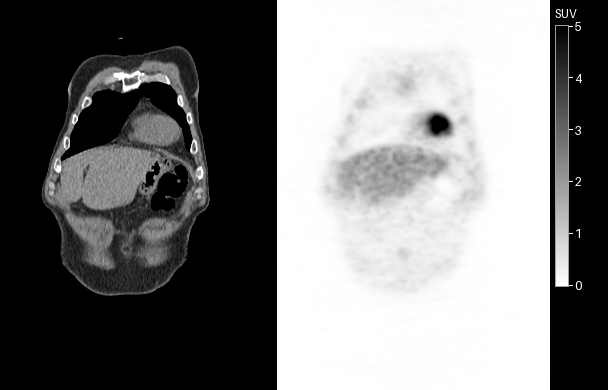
PET/CT with FDG, coronal slice; CT on the left, PET in inverted gray scale on the right.
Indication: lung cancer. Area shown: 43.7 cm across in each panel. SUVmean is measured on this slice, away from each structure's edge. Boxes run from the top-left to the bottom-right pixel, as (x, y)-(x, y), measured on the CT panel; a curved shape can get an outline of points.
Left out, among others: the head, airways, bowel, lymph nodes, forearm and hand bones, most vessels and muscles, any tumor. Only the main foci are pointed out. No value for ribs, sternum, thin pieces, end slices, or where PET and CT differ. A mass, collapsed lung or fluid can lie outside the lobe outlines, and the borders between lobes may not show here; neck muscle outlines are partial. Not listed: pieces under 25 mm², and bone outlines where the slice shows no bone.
The plane lies in the front part of the trunk.
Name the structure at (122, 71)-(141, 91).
Sternum.
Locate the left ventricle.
At (165, 124)-(176, 138).
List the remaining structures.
Right lower lobe: (63, 154)-(67, 156)
Myocardium: (159, 116)-(180, 141); peak above SUV 5, the top of the scale
Right ribs: (81, 97)-(90, 108) and (72, 114)-(77, 123) and (64, 137)-(69, 147) and (54, 159)-(59, 170)
Right upper lobe: (93, 90)-(139, 102)
Right middle lobe: (65, 99)-(138, 155); SUVmean 0.3
Liver: (60, 146)-(160, 209); SUVmean 1.7
Left ribs: (166, 77)-(169, 83) and (177, 96)-(182, 106) and (187, 114)-(190, 123) and (191, 141)-(196, 153) and (197, 167)-(202, 177)
Stomach: (139, 157)-(171, 194); SUVmean 1.4
Left upper lobe: outline (152, 82) (165, 84) (174, 92) (176, 106) (183, 112) (188, 126) (188, 134) (190, 135) (188, 149) (183, 129) (177, 120) (167, 111) (161, 110) (153, 104) (150, 97) (140, 91) (144, 84) (151, 84); SUVmean 0.2
Right ventricle: (133, 112)-(166, 145); SUVmean 2.0